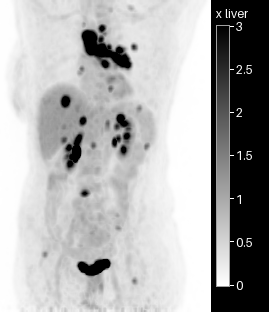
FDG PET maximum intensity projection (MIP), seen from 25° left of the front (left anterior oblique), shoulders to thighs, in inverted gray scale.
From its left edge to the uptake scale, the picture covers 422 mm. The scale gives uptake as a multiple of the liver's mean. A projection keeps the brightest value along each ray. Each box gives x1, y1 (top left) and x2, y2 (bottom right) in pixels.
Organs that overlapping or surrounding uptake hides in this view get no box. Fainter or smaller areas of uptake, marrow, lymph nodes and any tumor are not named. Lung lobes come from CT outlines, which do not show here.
The liver is at x1=36 y1=84 x2=118 y2=165, around 1.1 on the scale as projected. Spleen x1=118 y1=104 x2=155 y2=147: around 0.8 on the scale as projected. Left kidney, x1=110 y1=114 x2=138 y2=165, peak above the display maximum of 3 x liver. Right kidney, x1=58 y1=129 x2=87 y2=180, peak above the display maximum of 3 x liver. The bladder is at x1=75 y1=259 x2=112 y2=277, peak above the display maximum of 3 x liver.
An area of increased uptake lies in the chest, near the midline, covering x1=79 y1=29 x2=132 y2=70; peak above the display maximum of 3 x liver. Focal uptake over the liver, at x1=61 y1=95 x2=69 y2=106: peak above the display maximum of 3 x liver. There is a focus of increased uptake in the chest, left of the midline (peak above the display maximum of 3 x liver), at x1=97 y1=24 x2=107 y2=32. A focus of increased uptake lies over the liver, at x1=79 y1=116 x2=87 y2=125; peak above the display maximum of 3 x liver. There is a focus of increased uptake over the spine (peak above the display maximum of 3 x liver), at x1=80 y1=189 x2=89 y2=197. Focal uptake in the left lung field, in or next to the lower lobe of the left lung, at x1=130 y1=44 x2=137 y2=50: up to 2.6 x liver.
There is also increased uptake at x1=116 y1=134 x2=121 y2=142 on this projection (peak above the display maximum of 3 x liver).